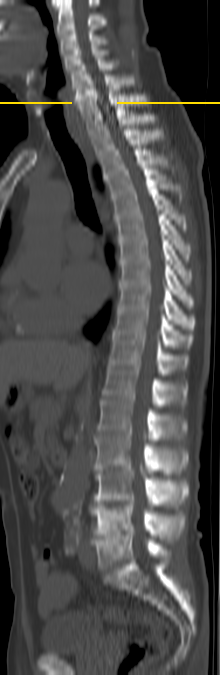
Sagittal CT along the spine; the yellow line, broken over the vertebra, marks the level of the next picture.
The line runs through the body of C7.
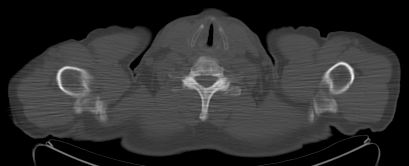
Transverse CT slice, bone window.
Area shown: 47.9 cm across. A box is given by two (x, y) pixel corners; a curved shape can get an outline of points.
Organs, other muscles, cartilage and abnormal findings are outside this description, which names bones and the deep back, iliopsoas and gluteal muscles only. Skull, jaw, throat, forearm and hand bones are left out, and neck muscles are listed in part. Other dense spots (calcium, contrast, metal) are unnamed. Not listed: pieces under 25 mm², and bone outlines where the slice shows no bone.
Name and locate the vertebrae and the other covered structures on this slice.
Structures:
C7 vertebra: outline (199, 59) (211, 60) (238, 77) (228, 85) (227, 90) (217, 90) (212, 94) (205, 119) (200, 118) (202, 101) (199, 93) (184, 86) (179, 78) (169, 75) (190, 69)
Part of T1: (229, 86)-(240, 95)
Left clavicle: (310, 112)-(313, 118)
Right clavicle: (99, 101)-(105, 119)
Left humerus: (323, 61)-(354, 94)
Right humerus: (55, 65)-(91, 99)
Left scapula: (314, 89)-(335, 113)
Right scapula: (75, 90)-(99, 113)
Left deep back muscles (part): (212, 95)-(234, 120)
Right deep back muscles (part): (172, 91)-(198, 117)